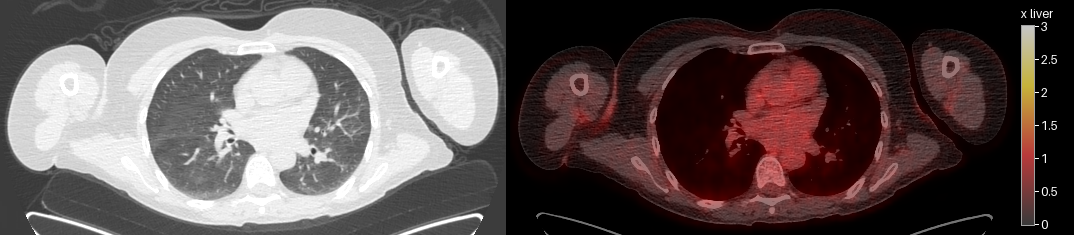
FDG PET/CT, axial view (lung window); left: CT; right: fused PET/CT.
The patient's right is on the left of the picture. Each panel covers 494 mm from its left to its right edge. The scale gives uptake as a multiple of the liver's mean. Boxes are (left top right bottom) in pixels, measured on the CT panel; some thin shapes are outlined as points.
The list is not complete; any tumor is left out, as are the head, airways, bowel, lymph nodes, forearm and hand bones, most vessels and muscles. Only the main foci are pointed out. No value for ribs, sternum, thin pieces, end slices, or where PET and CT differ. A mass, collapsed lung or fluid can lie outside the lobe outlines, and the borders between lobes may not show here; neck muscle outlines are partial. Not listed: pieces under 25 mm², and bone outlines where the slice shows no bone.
Chest.
Left lower lobe (280 143 363 194): mean uptake 0.4 times the liver's. Right lower lobe (151 136 254 199): mean uptake 0.3 times the liver's. The right middle lobe is at (180 103 234 136). Left upper lobe, (286 46 371 150), mean uptake 0.2 times the liver's. The right upper lobe is at (146 48 260 144), mean uptake 0.2 times the liver's. Left atrium (247 109 299 142): mean uptake 0.9 times the liver's. Right atrium: (243 78 247 85). The aorta is at (251 77 280 104) and (271 146 294 168), mean uptake 0.8 times the liver's. Main pulmonary artery (280 64 309 96): mean uptake 0.8 times the liver's. Left deep back muscles, (268 201 304 214), mean uptake 0.3 times the liver's. Right deep back muscles (222 203 256 216): mean uptake 0.4 times the liver's. Left humerus (432 56 449 77): mean uptake 0.3 times the liver's. Right humerus, (60 73 78 95), mean uptake 0.3 times the liver's. Left scapula: (360 163 387 190). Right scapula at (121 156 157 191). The sternum is at (238 42 274 54). The vertebrae (parts of two levels) are at (247 157 275 186) and (233 195 279 205) and (259 207 264 213), mean uptake 0.8 times the liver's. Right ribs at (153 70 165 88) and (140 107 145 122) and (142 137 149 154) and (156 170 167 188) and (188 200 212 208). Left ribs: (336 55 353 68) and (362 83 372 96) and (371 112 376 126) and (365 141 372 160) and (336 178 353 197).